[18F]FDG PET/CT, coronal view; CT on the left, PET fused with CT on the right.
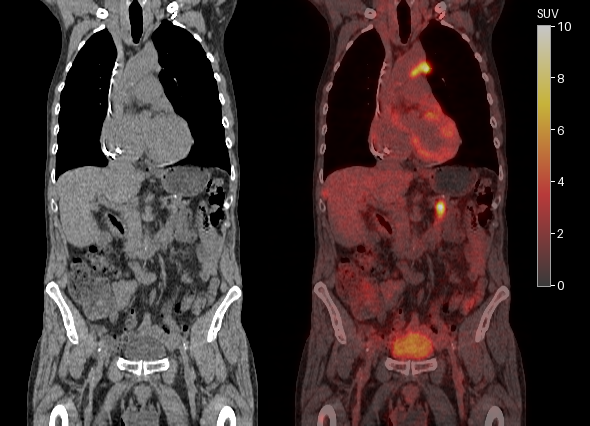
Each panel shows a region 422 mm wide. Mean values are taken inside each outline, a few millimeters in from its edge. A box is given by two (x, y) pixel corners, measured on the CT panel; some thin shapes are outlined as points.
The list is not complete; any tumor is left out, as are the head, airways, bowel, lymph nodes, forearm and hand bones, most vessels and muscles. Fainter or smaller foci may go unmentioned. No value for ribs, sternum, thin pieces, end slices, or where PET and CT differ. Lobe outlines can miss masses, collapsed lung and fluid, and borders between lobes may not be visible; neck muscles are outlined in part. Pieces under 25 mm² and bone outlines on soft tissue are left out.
The plane lies in the middle of the trunk.
| Structure | Location | Uptake |
|---|---|---|
| urinary bladder | (124, 334)-(164, 359) | peak SUV 5.7 in this picture |
| gallbladder | (96, 231)-(109, 243) | SUVmean 1.1 |
| liver | (57, 165)-(144, 247) | SUVmean 2.0 |
| left lower lobe | (179, 128)-(229, 172) | SUVmean 0.3 |
| right lower lobe | (70, 160)-(106, 166) and (56, 169)-(63, 177) | - |
| right middle lobe | (56, 105)-(106, 170) | SUVmean 0.3 |
| left upper lobe | (152, 21)-(221, 151) | SUVmean 0.4 |
| right upper lobe | (60, 30)-(115, 113) | SUVmean 0.3 |
| pancreas | (123, 208)-(139, 241) and (164, 195)-(186, 213) | SUVmean 1.6 outside the focus |
| stomach | (155, 165)-(209, 196) | SUVmean 0.6 |
| left thyroid lobe | (143, 4)-(150, 29) | SUVmean 1.7 |
| right thyroid lobe | (120, 2)-(129, 29) | SUVmean 1.8 |
| myocardium | outline (165, 113) (179, 114) (186, 120) (193, 137) (193, 145) (186, 157) (172, 162) (152, 159) (146, 149) (143, 138) (144, 135) (154, 151) (161, 156) (176, 156) (184, 151) (187, 147) (187, 133) (182, 124) (176, 119) (157, 117) | SUVmean 3.0 |
| right atrium | (101, 111)-(142, 159) | SUVmean 1.9 |
| left ventricle | (142, 118)-(187, 155) | SUVmean 2.3 |
| aorta | (123, 49)-(156, 85) and (132, 114)-(143, 125) and (145, 216)-(150, 219) and (144, 235)-(147, 239) and (126, 99)-(129, 102) | SUVmean 1.7 outside the focus |
| left external iliac or femoral artery | (182, 338)-(188, 348) | - |
| left femoral artery | (191, 366)-(195, 376) | - |
| right femoral artery | (88, 366)-(94, 378) | - |
| right external iliac or femoral artery | (97, 340)-(102, 352) | - |
| left external iliac or femoral vein | (180, 345)-(189, 374) | - |
| right external iliac or femoral vein | (95, 347)-(106, 374) | - |
| inferior vena cava | (109, 158)-(133, 170) | SUVmean 1.6 |
| portal and splenic vein | outline (98, 195) (103, 195) (107, 201) (114, 201) (123, 206) (130, 206) (131, 209) (123, 213) (120, 209) (114, 209) (113, 207) (109, 207) (99, 202) (97, 198) and (160, 201)-(165, 209) | SUVmean 1.7 |
| pulmonary artery | (133, 79)-(161, 102) | SUVmean 1.9 |
| left gluteus medius | (227, 315)-(240, 346) | SUVmean 0.7 |
| right gluteus medius | (45, 317)-(51, 348) | - |
| left gluteus minimus | (219, 310)-(233, 352) | SUVmean 0.7 |
| right gluteus minimus | (51, 302)-(62, 342) | SUVmean 0.7 |
| left iliopsoas | (189, 300)-(221, 380) | SUVmean 0.9 |
| right iliopsoas | (67, 302)-(95, 376) | SUVmean 0.8 |
| left ilium | outline (234, 285) (238, 287) (240, 296) (226, 306) (214, 339) (208, 341) (208, 332) (212, 326) (213, 317) (227, 296) (229, 289) | SUVmean 1.1 |
| left pubic bone | (143, 358)-(167, 374) | SUVmean 1.4 |
| right ilium | outline (50, 281) (56, 283) (59, 294) (71, 315) (76, 342) (70, 341) (63, 324) (60, 308) (46, 292) (46, 285) | SUVmean 1.1 |
| right pubic bone | (118, 358)-(140, 374) | SUVmean 1.3 |
| left clavicle | (167, 2)-(177, 12) | SUVmean 1.6 |
| right clavicle | (96, 8)-(106, 18) | SUVmean 1.2 |
| left femur | (216, 405)-(235, 425) | SUVmean 0.5 |
| right femur | (49, 403)-(67, 425) | SUVmean 1.0 |
| right ribs | (93, 26)-(104, 33) and (79, 41)-(84, 48) and (66, 62)-(71, 70) and (59, 83)-(63, 91) and (55, 105)-(59, 113) and (54, 126)-(58, 134) and (52, 145)-(57, 153) and (51, 169)-(54, 183) and (51, 199)-(56, 211) | - |
| left ribs | (172, 21)-(183, 27) and (194, 34)-(200, 42) and (206, 53)-(212, 61) and (213, 73)-(219, 82) and (218, 94)-(223, 104) and (222, 118)-(228, 127) and (226, 139)-(230, 147) and (230, 167)-(233, 179) and (224, 197)-(231, 205) | - |
There is a focus of increased uptake at the edge of the pancreas (peak above SUV 10, the top of the scale), at (167, 201)-(176, 217). A focus of increased uptake lies at the edge of the aorta, at (141, 60)-(164, 76); peak SUV 8.8 in this picture.